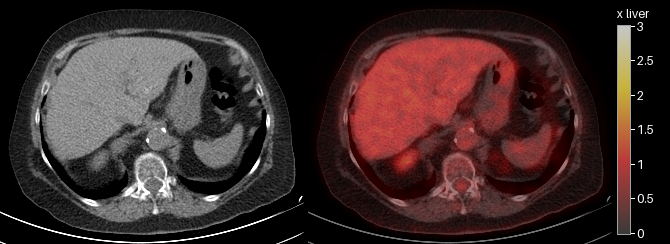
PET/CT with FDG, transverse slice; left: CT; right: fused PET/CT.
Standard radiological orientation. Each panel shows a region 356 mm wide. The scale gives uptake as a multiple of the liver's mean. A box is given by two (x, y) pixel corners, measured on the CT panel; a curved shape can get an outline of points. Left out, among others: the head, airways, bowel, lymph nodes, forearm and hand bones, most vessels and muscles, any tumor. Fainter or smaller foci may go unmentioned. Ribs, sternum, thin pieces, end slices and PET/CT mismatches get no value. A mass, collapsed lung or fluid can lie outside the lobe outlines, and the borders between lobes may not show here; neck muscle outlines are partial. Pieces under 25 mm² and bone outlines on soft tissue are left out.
Level of the lung bases and upper abdomen.
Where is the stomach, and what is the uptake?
At (166, 56)-(206, 131); mean uptake 0.6 times the liver's.
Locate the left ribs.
At (256, 84)-(262, 95) and (266, 114)-(269, 127) and (250, 157)-(259, 173) and (203, 195)-(219, 200).
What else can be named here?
Right deep back muscles: (102, 198)-(149, 219); mean uptake 0.3 times the liver's
Right kidney: (90, 152)-(105, 169)
Spleen: (193, 124)-(242, 168); mean uptake 0.6 times the liver's
Right lower lobe: outline (42, 141) (49, 156) (77, 188) (96, 192) (119, 183) (126, 176) (126, 183) (113, 195) (83, 196) (74, 191) (56, 172)
Left deep back muscles: (161, 193)-(207, 215); mean uptake 0.3 times the liver's
Right ribs: (41, 82)-(49, 94) and (36, 109)-(39, 123) and (41, 150)-(50, 168) and (123, 187)-(134, 195) and (81, 198)-(98, 205)
Inferior vena cava: (122, 114)-(133, 123)
Vertebrae (parts of two levels): (133, 154)-(172, 199) and (153, 207)-(157, 213); mean uptake 0.5 times the liver's
Left lower lobe: outline (264, 112) (265, 128) (262, 146) (253, 165) (240, 179) (223, 191) (214, 193) (196, 191) (183, 182) (182, 179) (194, 181) (195, 183) (217, 184) (235, 178) (242, 168) (248, 148) (255, 141) (257, 130) (264, 122)
Aorta: (146, 128)-(169, 150); mean uptake 0.7 times the liver's
Liver: (46, 37)-(198, 157); here 1.0 times the whole liver's mean